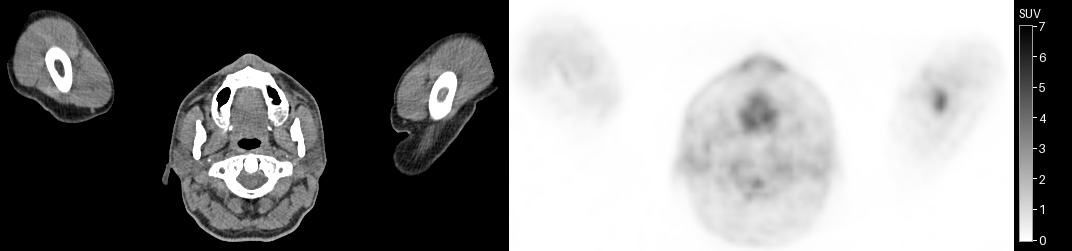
FDG PET/CT, transverse slice; left: CT; right: PET, darker meaning more uptake.
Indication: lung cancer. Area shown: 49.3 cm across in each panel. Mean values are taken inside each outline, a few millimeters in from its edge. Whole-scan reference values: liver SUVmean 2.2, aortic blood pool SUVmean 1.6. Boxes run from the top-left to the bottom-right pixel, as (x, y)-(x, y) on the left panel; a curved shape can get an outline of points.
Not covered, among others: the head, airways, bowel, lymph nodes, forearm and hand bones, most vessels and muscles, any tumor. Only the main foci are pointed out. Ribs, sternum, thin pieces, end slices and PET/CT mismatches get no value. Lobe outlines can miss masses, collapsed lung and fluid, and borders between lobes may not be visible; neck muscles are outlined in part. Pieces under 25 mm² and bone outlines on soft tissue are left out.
Level of the upper cervical spine.
Left humerus, (429, 71)-(456, 119), SUVmean 1.5. The right humerus is at (46, 47)-(71, 92), SUVmean 0.9. Cervical vertebrae (parts of two levels) (210, 156)-(292, 198) and (245, 159)-(256, 170): SUVmean 2.0.
There is a focus of increased uptake at the level of the upper neck, over 4 cm in front of the spine, near the midline (peak SUV 4.2 in this picture), at (232, 97)-(266, 130).